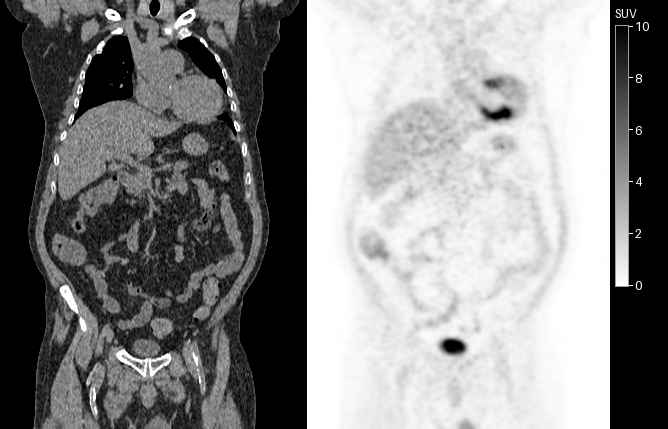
18F-FDG PET/CT, coronal reformat; CT on the left, PET in inverted gray scale on the right.
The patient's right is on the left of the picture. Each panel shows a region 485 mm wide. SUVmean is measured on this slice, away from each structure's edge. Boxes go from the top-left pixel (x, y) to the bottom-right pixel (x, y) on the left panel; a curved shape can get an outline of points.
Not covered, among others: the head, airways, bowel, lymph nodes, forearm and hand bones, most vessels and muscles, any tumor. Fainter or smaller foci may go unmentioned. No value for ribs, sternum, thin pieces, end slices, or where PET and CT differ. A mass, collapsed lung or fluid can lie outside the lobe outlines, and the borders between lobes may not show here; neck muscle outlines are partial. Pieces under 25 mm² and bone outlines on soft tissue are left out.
The plane lies in the middle of the trunk.
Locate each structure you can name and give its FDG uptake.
Structures:
Urinary bladder: (132, 339) to (159, 357); peak above SUV 10, the top of the scale
Liver: (58, 101) to (181, 199); SUVmean 2.4
Left lower lobe: (218, 114) to (234, 132)
Right lower lobe: outline (87, 92) (104, 92) (105, 94) (115, 94) (125, 98) (107, 100) (97, 106) (91, 106) (82, 111) (75, 119) (79, 110) (79, 101) (83, 94); SUVmean 0.7
Right middle lobe: (83, 77) to (131, 96); SUVmean 0.7
Left upper lobe: outline (185, 37) (198, 39) (204, 48) (214, 56) (215, 63) (221, 71) (225, 84) (225, 93) (220, 84) (204, 74) (194, 63) (188, 52) (178, 46) (179, 41) (182, 41); SUVmean 0.6
Right upper lobe: (85, 36) to (132, 80); SUVmean 0.6
Pancreas: (124, 172) to (147, 203) and (173, 161) to (187, 173); SUVmean 1.8
Stomach: (182, 133) to (207, 154); SUVmean 2.6
Left thyroid lobe: (157, 0) to (172, 18); SUVmean 1.4
Right thyroid lobe: (137, 0) to (148, 16); SUVmean 1.1
Myocardium: outline (183, 75) (203, 75) (217, 84) (221, 94) (221, 104) (215, 115) (200, 121) (185, 121) (174, 115) (171, 111) (169, 97) (175, 106) (185, 114) (203, 114) (215, 104) (215, 92) (208, 83) (201, 80) (180, 83) (178, 79); SUVmean 5.4
Right atrium: (136, 82) to (167, 111); SUVmean 1.8
Left ventricle: (168, 81) to (214, 113); SUVmean 3.1
Aorta: (140, 41) to (173, 91); SUVmean 1.6
Left external iliac or femoral artery: (191, 339) to (200, 364)
Right external iliac or femoral artery: (102, 324) to (109, 334)
Left femoral vein: (182, 341) to (194, 366); SUVmean 1.1
Right external iliac or femoral vein: (105, 330) to (113, 342)
Portal and splenic vein: outline (123, 154) (130, 155) (140, 165) (148, 167) (151, 170) (150, 177) (140, 173) (135, 168) (131, 168) (123, 160) (115, 158) (115, 155) and (159, 165) to (170, 169); SUVmean 1.6
Pulmonary artery: (162, 51) to (182, 70); SUVmean 1.8
Right gluteus minimus: (65, 303) to (66, 308)
Left iliopsoas: (213, 326) to (218, 340)
Right iliopsoas: (75, 300) to (101, 368); SUVmean 0.9
Left pubic bone: (149, 352) to (170, 376); SUVmean 1.6
Right pubic bone: (114, 348) to (146, 376); SUVmean 1.3
Right ilium: (60, 285) to (78, 314); SUVmean 1.4
Right hip bone: (79, 317) to (85, 331)
Left clavicle: outline (190, 9) (194, 13) (192, 20) (180, 25) (176, 29) (173, 27) (170, 33) (166, 33) (165, 28) (168, 26) (171, 28) (180, 15); SUVmean 1.1
Right clavicle: (105, 9) to (118, 20); SUVmean 1.1
Right ribs: (112, 28) to (121, 33) and (96, 41) to (103, 53) and (86, 54) to (90, 63) and (79, 71) to (83, 80) and (77, 84) to (81, 93) and (74, 97) to (78, 108) and (68, 114) to (73, 123) and (61, 131) to (65, 140) and (54, 154) to (57, 164) and (51, 182) to (54, 190)
Left ribs: (185, 28) to (190, 33) and (199, 37) to (206, 46) and (215, 54) to (219, 61) and (222, 69) to (226, 78) and (227, 88) to (231, 96) and (230, 101) to (234, 111) and (233, 122) to (239, 130) and (242, 142) to (245, 154) and (246, 172) to (249, 183)
There is also increased uptake at (68, 249) to (78, 256) (peak SUV 4.5 in this picture), outside the named organs.